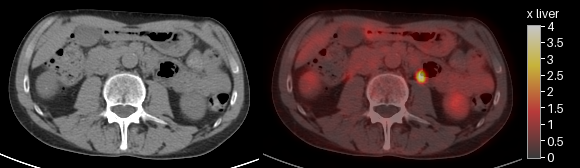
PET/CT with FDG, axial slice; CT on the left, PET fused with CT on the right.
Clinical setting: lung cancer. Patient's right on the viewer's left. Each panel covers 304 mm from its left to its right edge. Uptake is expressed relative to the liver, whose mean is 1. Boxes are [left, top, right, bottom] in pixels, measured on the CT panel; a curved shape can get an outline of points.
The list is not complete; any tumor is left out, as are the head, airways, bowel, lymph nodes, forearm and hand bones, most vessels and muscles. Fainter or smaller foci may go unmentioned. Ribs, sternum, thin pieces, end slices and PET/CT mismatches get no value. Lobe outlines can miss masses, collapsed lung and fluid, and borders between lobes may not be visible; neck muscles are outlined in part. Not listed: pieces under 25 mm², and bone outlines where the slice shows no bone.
Abdomen.
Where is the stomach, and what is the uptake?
At [146, 31, 190, 54]; mean uptake 0.7 times the liver's.
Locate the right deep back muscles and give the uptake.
At [63, 122, 120, 151]; mean uptake 0.3 times the liver's.
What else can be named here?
Left psoas: [148, 81, 169, 114]; mean uptake 0.3 times the liver's
Inferior vena cava: [97, 59, 117, 73]
Right kidney: [36, 74, 55, 96]
Right psoas: [76, 78, 100, 112]; mean uptake 0.4 times the liver's
Gallbladder: [76, 24, 100, 45]; mean uptake 0.4 times the liver's
Left deep back muscles: [130, 124, 186, 153]; mean uptake 0.3 times the liver's
Liver: [32, 23, 75, 67]; here 0.8 times the whole liver's mean
Left rib: [214, 119, 220, 126]
Aorta: [122, 51, 137, 67]; mean uptake 0.7 times the liver's
Vertebra: outline 118,74 134,75 141,80 144,97 140,107 148,115 163,122 141,117 137,122 131,121 125,130 126,147 123,149 119,123 115,120 109,122 101,114 107,109 104,86 111,77; mean uptake 0.6 times the liver's
Right ribs: [23, 80, 28, 91] and [35, 106, 41, 114]
Pancreas: [109, 45, 118, 53]
Left kidney: [179, 93, 205, 119]; mean uptake 1.2 times the liver's
There is increased uptake outside the named organs at [153, 71, 162, 82] (peak uptake 3.8 times the liver's mean).